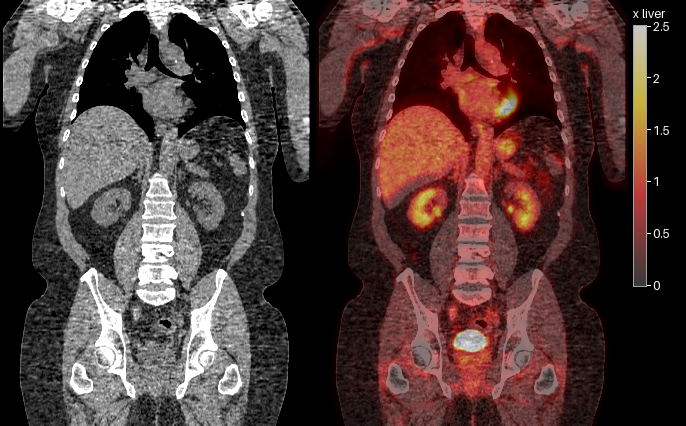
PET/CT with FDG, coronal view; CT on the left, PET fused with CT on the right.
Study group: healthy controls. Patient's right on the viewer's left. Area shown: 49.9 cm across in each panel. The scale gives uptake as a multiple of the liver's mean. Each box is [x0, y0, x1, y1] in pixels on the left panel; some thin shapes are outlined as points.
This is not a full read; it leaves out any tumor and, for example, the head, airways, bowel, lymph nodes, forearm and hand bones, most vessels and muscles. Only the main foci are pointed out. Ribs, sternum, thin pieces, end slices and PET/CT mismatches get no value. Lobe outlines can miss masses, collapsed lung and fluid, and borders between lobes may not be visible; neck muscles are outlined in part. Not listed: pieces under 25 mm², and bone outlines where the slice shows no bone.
The plane lies in the middle of the trunk.
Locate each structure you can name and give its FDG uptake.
Left adrenal gland: [179, 171, 182, 181]. The right adrenal gland is at [132, 171, 141, 183]. Left kidney [189, 183, 223, 230]: mean uptake 1.2 times the liver's. Right kidney [91, 189, 130, 227]: mean uptake 1.4 times the liver's. Liver [63, 107, 151, 210]: here 1.1 times the whole liver's mean. The left lower lobe is at [178, 95, 244, 137], mean uptake 0.2 times the liver's. Right lower lobe outline 90,91 111,91 126,97 139,95 141,109 153,123 151,141 149,141 146,133 138,123 118,107 100,104 80,112 76,118 79,95: mean uptake 0.4 times the liver's. Right middle lobe, [79, 81, 132, 96], mean uptake 0.2 times the liver's. Left upper lobe [169, 16, 237, 103]: mean uptake 0.3 times the liver's. Right upper lobe, [83, 13, 148, 81], mean uptake 0.3 times the liver's. Pancreas [188, 165, 207, 178]: mean uptake 0.8 times the liver's. Spleen at [230, 157, 246, 176]. Stomach [180, 141, 199, 159]: mean uptake 1.3 times the liver's. The left atrium is at [144, 82, 179, 115], mean uptake 1.0 times the liver's. Aorta [159, 129, 177, 178] and [164, 48, 183, 63]: mean uptake 1.0 times the liver's. The inferior vena cava is at [136, 148, 148, 170] and [145, 139, 148, 145]. Portal and splenic vein at [185, 164, 193, 169]. Pulmonary artery, [129, 72, 153, 85] and [173, 64, 190, 75], mean uptake 0.9 times the liver's. Left gluteus maximus [228, 404, 239, 425]: mean uptake 0.3 times the liver's. Right gluteus maximus [69, 403, 83, 425]: mean uptake 0.4 times the liver's. Left gluteus medius, [216, 278, 246, 361], mean uptake 0.3 times the liver's. Right gluteus medius, [65, 284, 91, 364], mean uptake 0.4 times the liver's. The left gluteus minimus is at outline 214,307 217,309 215,312 217,330 227,354 226,361 220,361 218,348 214,343 210,323, mean uptake 0.4 times the liver's. Right gluteus minimus outline 91,297 99,313 100,331 87,358 82,362 77,362 90,336 91,309 89,303: mean uptake 0.4 times the liver's. The left psoas is at [175, 203, 199, 282], mean uptake 0.3 times the liver's. Left iliopsoas, [191, 278, 213, 305], mean uptake 0.3 times the liver's. Right iliopsoas, [98, 208, 142, 309], mean uptake 0.3 times the liver's. The left ilium, acetabulum and ischium are at outline 218,269 224,271 225,274 209,316 209,333 212,342 215,344 215,350 212,355 204,360 203,371 190,379 184,394 180,399 177,399 175,388 185,378 186,350 191,336 190,312 207,302 214,292 216,271, mean uptake 0.3 times the liver's. Right ilium, acetabulum and ischium outline 90,268 95,269 99,292 120,315 121,339 125,347 126,381 134,389 134,397 130,397 127,394 120,376 108,371 108,367 112,362 110,353 107,350 99,350 96,346 96,341 102,331 100,313 89,284 86,280 80,280 82,275: mean uptake 0.4 times the liver's. Sacrum, [136, 287, 174, 305], mean uptake 0.5 times the liver's. Left femur, [218, 365, 240, 394] and [199, 351, 214, 366], mean uptake 0.1 times the liver's. Right femur, [70, 363, 92, 393] and [94, 347, 113, 366], mean uptake 0.1 times the liver's. Left humerus [253, 0, 271, 21]: mean uptake 0.2 times the liver's. Right humerus, [46, 0, 65, 17], mean uptake 0.2 times the liver's. The left scapula is at [230, 3, 257, 27], mean uptake 0.4 times the liver's. The right scapula is at [62, 0, 89, 21], mean uptake 0.4 times the liver's. Vertebrae (parts of 9 levels), [155, 0, 167, 0] and [147, 0, 168, 15] and [151, 16, 166, 28] and [154, 173, 160, 175] and [146, 180, 170, 197] and [143, 201, 175, 219] and [141, 224, 174, 241] and [141, 244, 173, 261] and [138, 265, 176, 283], mean uptake 0.6 times the liver's. Right ribs: outline 138,4 145,4 146,9 133,9 128,14 122,15 120,17 119,13 122,11 122,9 126,10 129,7 137,6 and [101, 23, 109, 30] and [90, 41, 95, 49] and [82, 59, 87, 66] and [76, 76, 81, 85] and [73, 94, 78, 100] and [70, 110, 75, 119] and [63, 130, 68, 140] and [60, 158, 62, 167] and [61, 187, 64, 195]. The left ribs are at [170, 6, 198, 19] and [210, 26, 217, 31] and [221, 40, 228, 46] and [229, 57, 234, 63] and [233, 72, 239, 81] and [238, 91, 243, 100] and [241, 110, 246, 121] and [244, 132, 250, 142] and [249, 158, 253, 167] and [249, 184, 252, 194].
Increased uptake in or close to the right kidney lies at [111, 193, 114, 194]; peak uptake 2.1 times the liver's mean.
There is also increased uptake at [138, 329, 169, 350] (peak above 2.5 times the liver's mean, the top of the scale).